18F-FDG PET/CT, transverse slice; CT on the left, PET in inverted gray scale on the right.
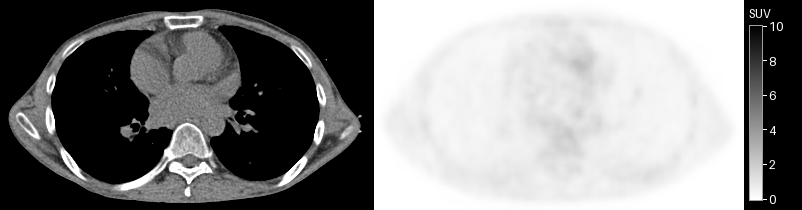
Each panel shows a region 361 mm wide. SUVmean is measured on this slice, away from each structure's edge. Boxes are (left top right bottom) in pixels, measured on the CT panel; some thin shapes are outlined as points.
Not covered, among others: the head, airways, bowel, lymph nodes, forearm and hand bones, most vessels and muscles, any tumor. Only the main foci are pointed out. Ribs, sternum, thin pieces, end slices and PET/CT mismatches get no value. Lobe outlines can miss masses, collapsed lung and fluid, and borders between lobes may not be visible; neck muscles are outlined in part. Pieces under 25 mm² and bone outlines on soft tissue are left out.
Chest.
The left lower lobe is at (211 108 316 180), SUVmean 0.6. Right lower lobe, (57 107 171 183), SUVmean 0.6. The right middle lobe is at (52 31 150 126), SUVmean 0.4. Left upper lobe (220 27 318 121): SUVmean 0.4. The myocardium is at (203 59 224 76). Left atrium, (152 85 213 123), SUVmean 1.0. The right atrium is at (129 45 168 92), SUVmean 0.9. The right ventricle is at (176 31 221 59), SUVmean 1.2. The aorta is at (202 114 225 135) and (172 59 195 81), SUVmean 1.1. Left deep back muscles, (194 176 235 198), SUVmean 0.6. Right deep back muscles, (146 176 182 196), SUVmean 0.7. The right scapula is at (18 113 37 136). Sternum: (165 16 201 28). Vertebrae (parts of two levels), (169 124 206 157) and (170 165 206 181) and (186 187 189 195), SUVmean 1.7. Right ribs: (63 42 81 56) and (46 76 54 93) and (46 108 54 133) and (62 150 85 180) and outline 166,150 170,153 171,158 151,180 139,186 122,189 123,185 136,181 156,167. Left ribs: (294 48 312 67) and (317 85 324 104) and (314 122 322 144) and (208 152 214 165) and (277 157 305 186).